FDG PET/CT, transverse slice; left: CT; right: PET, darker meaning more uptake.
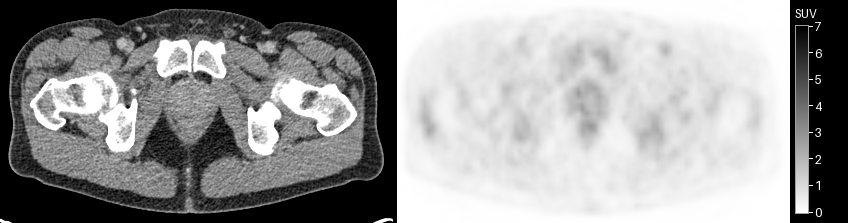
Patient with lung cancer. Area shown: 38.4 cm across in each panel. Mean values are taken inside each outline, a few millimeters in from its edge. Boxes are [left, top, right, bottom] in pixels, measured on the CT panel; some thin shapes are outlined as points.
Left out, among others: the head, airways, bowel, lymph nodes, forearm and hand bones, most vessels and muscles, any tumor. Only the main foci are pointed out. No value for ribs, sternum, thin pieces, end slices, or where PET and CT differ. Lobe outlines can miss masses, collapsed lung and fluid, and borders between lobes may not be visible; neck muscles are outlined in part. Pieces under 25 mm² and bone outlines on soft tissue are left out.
Pelvic level.
Left femoral artery: [266, 43, 274, 51]. The right femoral artery is at [116, 38, 126, 48]. The right femoral vein is at [126, 41, 132, 49]. The left gluteus maximus is at [204, 135, 358, 196], SUVmean about 0.6. The right gluteus maximus is at [30, 130, 172, 196], SUVmean about 0.7. Left iliopsoas [279, 49, 315, 77]: SUVmean about 0.8. The right iliopsoas is at [76, 41, 112, 66], SUVmean about 0.8. The left ischium is at [247, 106, 280, 154], SUVmean about 1.6. Left pubic bone, [193, 41, 225, 77], SUVmean about 1.9. The right ischium is at [101, 100, 137, 151], SUVmean about 1.4. Right pubic bone, [155, 40, 191, 76], SUVmean about 1.6. The left femur is at [270, 78, 356, 135], SUVmean about 0.7. Right femur [30, 71, 118, 129]: SUVmean about 0.8.